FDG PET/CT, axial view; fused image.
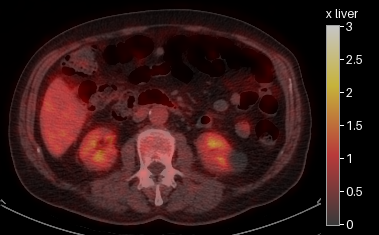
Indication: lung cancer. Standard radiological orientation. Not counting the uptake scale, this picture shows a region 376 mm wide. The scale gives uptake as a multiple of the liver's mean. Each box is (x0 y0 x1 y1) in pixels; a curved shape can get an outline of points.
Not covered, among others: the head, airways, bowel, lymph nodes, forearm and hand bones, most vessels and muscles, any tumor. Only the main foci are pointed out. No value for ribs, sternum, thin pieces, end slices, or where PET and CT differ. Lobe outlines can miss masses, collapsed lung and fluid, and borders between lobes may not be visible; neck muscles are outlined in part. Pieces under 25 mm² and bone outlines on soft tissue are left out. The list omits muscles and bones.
Abdominal level.
Anatomy and uptake:
- Left kidney: (196 133 246 171); mean uptake 1.0 times the liver's
- Right kidney: (79 127 116 170); mean uptake 1.1 times the liver's
- Liver: (40 77 85 156); here 1.0 times the whole liver's mean
- Aorta: (149 106 168 124); mean uptake 0.7 times the liver's
- Inferior vena cava: (133 108 146 121)